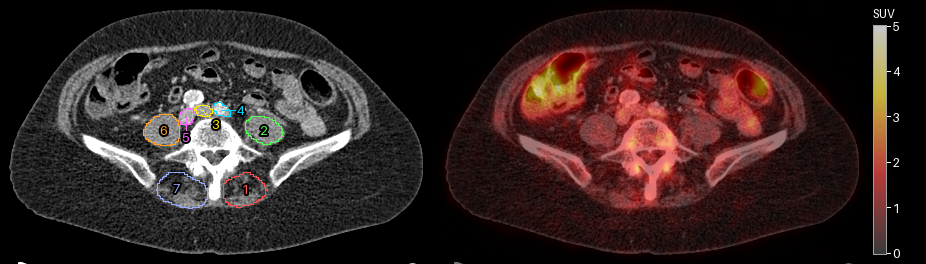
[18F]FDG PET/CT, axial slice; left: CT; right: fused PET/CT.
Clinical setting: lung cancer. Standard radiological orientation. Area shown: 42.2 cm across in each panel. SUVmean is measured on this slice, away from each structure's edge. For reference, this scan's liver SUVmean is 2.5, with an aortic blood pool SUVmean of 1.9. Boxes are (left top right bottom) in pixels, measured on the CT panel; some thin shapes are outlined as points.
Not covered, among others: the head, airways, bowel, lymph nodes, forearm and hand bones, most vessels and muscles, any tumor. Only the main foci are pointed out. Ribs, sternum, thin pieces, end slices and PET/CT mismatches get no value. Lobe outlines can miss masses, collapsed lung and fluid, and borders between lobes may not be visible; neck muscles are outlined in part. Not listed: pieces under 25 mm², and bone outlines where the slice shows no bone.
Level of the iliac crests.
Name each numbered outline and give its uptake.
1: left paraspinal muscles, mean SUV 0.7
2: left psoas muscle, mean SUV 0.9
3: left common iliac vein
4: left common iliac artery
5: right common iliac vein
6: right psoas muscle, mean SUV 1.1
7: right paraspinal muscles, mean SUV 0.9
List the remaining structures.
Right common iliac artery: (183 89 202 107); mean SUV 1.6, below the liver
Left gluteus medius: (302 159 319 168)
Right gluteus medius: (106 159 128 171)
Left iliac bone: outline 347,129 350,129 350,138 346,144 307,156 274,187 270,171 280,156; mean SUV 1.0
Right iliac bone: outline 83,134 142,157 155,176 152,184 149,187 142,184 119,159 91,150 83,142; mean SUV 1.1
Vertebrae (parts of two levels): outline 210,119 229,125 243,145 258,152 249,161 226,164 222,168 218,198 213,195 214,177 209,168 202,164 190,167 184,162 165,158 185,145 197,123 and (194 166 201 175); mean SUV 1.8
There is also increased uptake at (99 82 105 95) (SUV up to 4.5 here), outside the named organs.